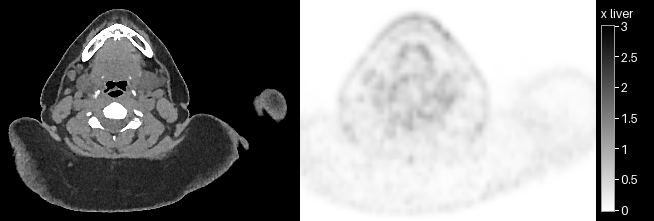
18F-FDG PET/CT, transverse slice; CT on the left, PET in inverted gray scale on the right.
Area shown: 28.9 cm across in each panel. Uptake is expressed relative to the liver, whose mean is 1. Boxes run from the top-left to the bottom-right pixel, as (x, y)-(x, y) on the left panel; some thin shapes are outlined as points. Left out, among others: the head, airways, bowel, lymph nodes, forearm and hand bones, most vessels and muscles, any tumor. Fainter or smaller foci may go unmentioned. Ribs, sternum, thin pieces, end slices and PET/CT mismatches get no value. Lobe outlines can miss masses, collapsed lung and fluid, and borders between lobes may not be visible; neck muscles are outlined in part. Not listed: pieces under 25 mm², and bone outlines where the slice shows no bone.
Level of the middle cervical spine.
Outlined structures:
Cervical vertebrae (parts of two levels): (103, 103)-(125, 119) and (90, 117)-(98, 123) and (133, 118)-(139, 122) and (90, 123)-(98, 127) and (128, 123)-(139, 128)